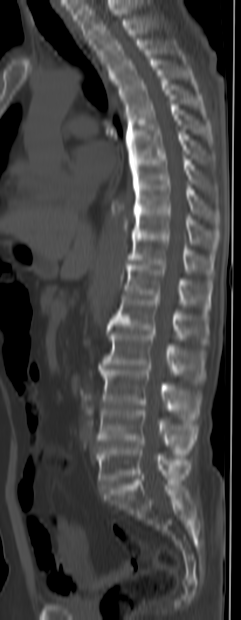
CT, curved sagittal reformat along the spine, bone window.
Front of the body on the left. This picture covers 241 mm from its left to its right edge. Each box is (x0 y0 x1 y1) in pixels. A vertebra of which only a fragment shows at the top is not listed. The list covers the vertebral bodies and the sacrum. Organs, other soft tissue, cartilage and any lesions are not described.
The C7 vertebra is at (69 0 86 15) (only partly shown). T1 at (81 14 102 34). T2: (92 30 113 51). T3 at (103 49 127 71). T4: (115 69 139 89). T5: (123 88 148 110). T6 at (128 110 157 134). T7 at (129 135 163 159). T8: (132 159 167 184). T9 at (136 185 170 209). The T10 vertebra is at (136 210 170 239). T11 at (132 235 165 264). The T12 vertebra is at (126 265 163 294). L1: (110 300 157 329). L2: (104 335 152 364). L3: (104 370 146 404). L4 at (99 410 144 439). L5 at (98 450 141 479). Sacrum and coccyx at (104 475 199 609).